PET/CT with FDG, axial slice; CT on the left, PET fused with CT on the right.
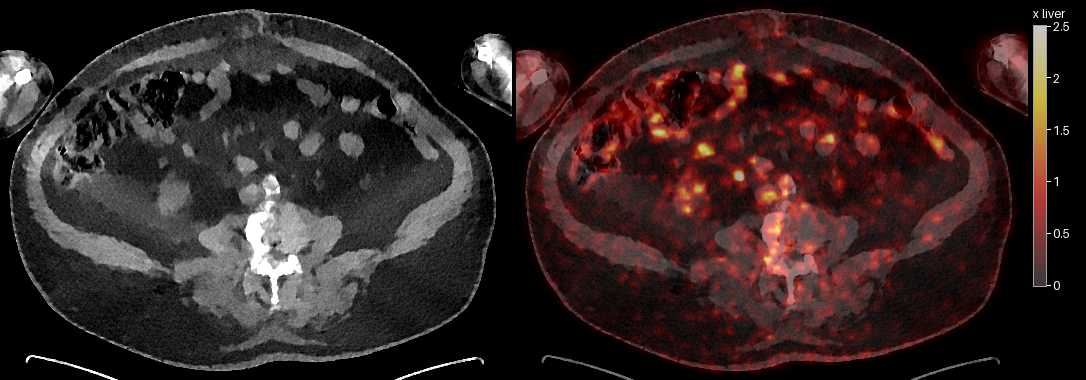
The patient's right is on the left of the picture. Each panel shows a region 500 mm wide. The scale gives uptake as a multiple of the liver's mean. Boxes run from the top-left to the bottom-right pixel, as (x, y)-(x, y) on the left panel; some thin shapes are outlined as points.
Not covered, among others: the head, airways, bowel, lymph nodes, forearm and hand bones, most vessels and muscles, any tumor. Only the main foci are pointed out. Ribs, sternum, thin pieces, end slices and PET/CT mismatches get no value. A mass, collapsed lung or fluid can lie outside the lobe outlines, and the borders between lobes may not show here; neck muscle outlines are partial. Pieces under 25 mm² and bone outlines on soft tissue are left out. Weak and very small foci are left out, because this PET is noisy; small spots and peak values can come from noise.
Abdomen.
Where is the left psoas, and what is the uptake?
At (306, 215)-(339, 254); mean uptake 0.2 times the liver's.
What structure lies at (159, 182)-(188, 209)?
Right kidney, mean uptake 1.0 times the liver's.
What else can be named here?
Left deep back muscles: (281, 268)-(351, 325); mean uptake 0.3 times the liver's
Vertebrae (parts of two levels): (244, 219)-(258, 249) and (249, 253)-(261, 270) and (288, 256)-(303, 273) and outline (262, 262) (272, 269) (277, 269) (285, 263) (294, 269) (289, 275) (282, 275) (277, 279) (277, 304) (272, 302) (270, 277) (256, 273) (256, 268)
Right psoas: (204, 217)-(240, 256); mean uptake 0.4 times the liver's
Inferior vena cava: (239, 185)-(261, 202); mean uptake 1.3 times the liver's
Aorta: (264, 176)-(280, 193)
Right deep back muscles: (197, 271)-(270, 325); mean uptake 0.2 times the liver's